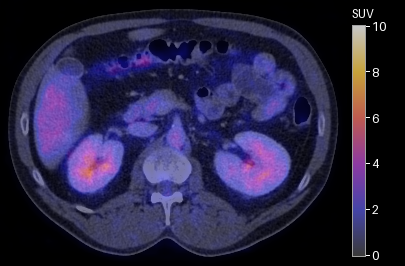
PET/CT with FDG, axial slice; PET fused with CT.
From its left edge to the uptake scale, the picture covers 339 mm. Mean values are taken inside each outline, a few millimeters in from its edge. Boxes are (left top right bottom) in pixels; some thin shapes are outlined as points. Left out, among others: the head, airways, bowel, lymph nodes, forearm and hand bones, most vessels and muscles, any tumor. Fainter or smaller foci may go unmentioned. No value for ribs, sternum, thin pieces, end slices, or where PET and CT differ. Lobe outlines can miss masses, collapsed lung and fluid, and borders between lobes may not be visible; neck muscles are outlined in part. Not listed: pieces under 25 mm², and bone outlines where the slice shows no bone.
Abdomen.
Gallbladder (56 57 83 76): SUVmean 1.3. Left kidney, (215 131 289 195), SUVmean 3.0. The right kidney is at (67 133 123 192), SUVmean 3.5. Liver, (33 65 87 169) and (129 28 161 39), SUVmean 2.6. Pancreas, (136 90 175 118), SUVmean 2.1. Aorta, (167 126 186 145), SUVmean 2.8. The inferior vena cava is at (129 122 155 136), SUVmean 2.0. The portal and splenic vein is at (158 100 184 113). Left deep back muscles (173 203 241 244): SUVmean 0.8. Right deep back muscles (87 205 161 244): SUVmean 0.8. The left psoas is at (192 163 201 189). Right psoas at (132 163 141 189). Vertebra at (144 159 191 182) and outline 153,193 161,194 164,197 180,193 181,201 173,201 169,206 169,224 165,224 165,210 162,203 152,201. Right ribs at (21 114 27 133) and (33 170 43 184) and (76 205 91 212). The left ribs are at (318 116 323 133) and (299 173 309 189).
Increased uptake in or close to the right kidney lies at (81 157 95 178) and (101 164 108 169); highest among them: peak SUV 6.4 in this picture.